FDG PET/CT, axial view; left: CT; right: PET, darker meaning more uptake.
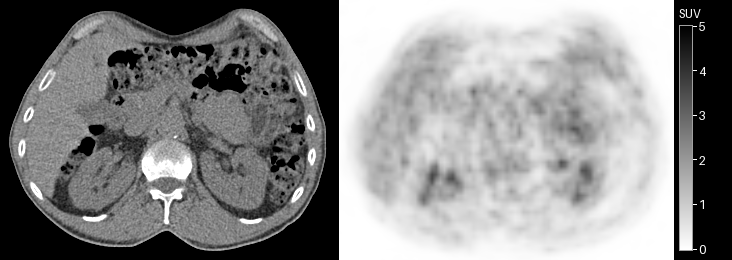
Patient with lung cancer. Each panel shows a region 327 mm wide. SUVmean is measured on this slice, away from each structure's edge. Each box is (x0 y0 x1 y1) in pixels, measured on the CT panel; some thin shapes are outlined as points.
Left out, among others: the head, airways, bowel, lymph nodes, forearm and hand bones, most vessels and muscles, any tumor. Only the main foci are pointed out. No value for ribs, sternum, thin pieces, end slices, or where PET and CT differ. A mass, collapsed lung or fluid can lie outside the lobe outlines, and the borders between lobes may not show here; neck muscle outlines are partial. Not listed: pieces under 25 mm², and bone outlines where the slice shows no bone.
Abdomen.
The gallbladder is at (76 100 108 121), SUVmean about 1.2. Left kidney, (201 149 268 208), SUVmean about 1.8. Right kidney (69 148 134 208): SUVmean about 1.8. Liver (27 32 134 196): SUVmean about 1.6. The pancreas is at (127 80 183 111), SUVmean about 1.6. Aorta (158 111 185 136): SUVmean about 1.4. Inferior vena cava, (124 112 149 136), SUVmean about 1.3. Left deep back muscles, (172 200 242 239), SUVmean about 0.7. Right deep back muscles, (98 202 162 234), SUVmean about 0.8. Vertebra at (141 155 191 179) and outline 176,189 179,189 180,197 173,197 169,203 168,222 166,224 164,222 164,202 160,197 153,197 150,191 171,194. The right ribs are at (39 70 54 88) and (24 106 32 121) and (19 140 25 154) and (31 182 41 197) and (84 215 105 220). Left ribs: (295 74 305 94) and (307 115 313 129) and (309 148 314 163) and (292 186 302 201) and (242 219 260 222).